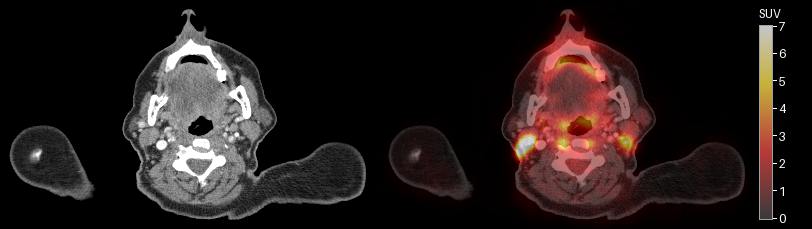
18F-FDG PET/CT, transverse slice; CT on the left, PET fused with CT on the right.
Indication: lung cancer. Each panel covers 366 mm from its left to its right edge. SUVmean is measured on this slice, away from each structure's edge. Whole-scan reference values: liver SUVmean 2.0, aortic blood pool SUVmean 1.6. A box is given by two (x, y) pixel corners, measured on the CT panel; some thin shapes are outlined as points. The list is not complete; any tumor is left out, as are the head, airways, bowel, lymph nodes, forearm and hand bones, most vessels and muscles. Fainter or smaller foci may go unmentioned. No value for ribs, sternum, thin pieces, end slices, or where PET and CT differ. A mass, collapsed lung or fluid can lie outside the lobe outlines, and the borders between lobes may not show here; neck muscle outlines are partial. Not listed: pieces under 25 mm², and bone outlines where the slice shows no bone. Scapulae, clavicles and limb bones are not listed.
Level of the middle cervical spine.
| Structure | Location |
|---|---|
| cervical vertebrae (parts of two levels) | (193, 139)-(209, 147) and outline (179, 145) (190, 147) (197, 153) (212, 151) (214, 157) (223, 156) (224, 163) (209, 171) (203, 179) (204, 184) (199, 176) (213, 163) (213, 157) (188, 156) (184, 163) (192, 173) (176, 169) (173, 164) (179, 160) |
Focal uptake at the level of the middle of the neck, far right of the midline, at (135, 132)-(158, 159): peak over SUV 7, where the scale ends. Focal uptake at the level of the middle of the neck, far left of the midline, at (237, 133)-(255, 151): peak SUV 6.1 in this picture. There is a focus of increased uptake at the level of the middle of the neck, near the midline, next to the spine (peak SUV 5.8 in this picture), at (175, 112)-(219, 148). A focus of increased uptake lies at the level of the middle of the neck, over 4 cm in front of the spine, near the midline, at (173, 56)-(223, 78); peak SUV 4.6 in this picture. A focus of increased uptake lies at the level of the middle of the neck, left of the midline, next to the spine, at (207, 138)-(216, 148); peak SUV 4.4 in this picture. A focus of increased uptake lies at the level of the middle of the neck, right of the midline, in front of the spine, at (160, 117)-(165, 129); peak SUV 3.0 in this picture. At the edge of a vertebra, degenerative change or muscle can take up FDG; infection, inflammation or a tumor can look the same.